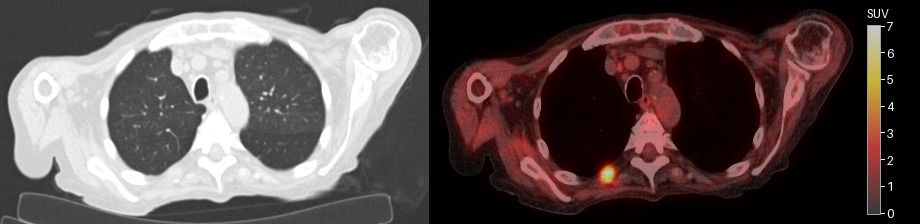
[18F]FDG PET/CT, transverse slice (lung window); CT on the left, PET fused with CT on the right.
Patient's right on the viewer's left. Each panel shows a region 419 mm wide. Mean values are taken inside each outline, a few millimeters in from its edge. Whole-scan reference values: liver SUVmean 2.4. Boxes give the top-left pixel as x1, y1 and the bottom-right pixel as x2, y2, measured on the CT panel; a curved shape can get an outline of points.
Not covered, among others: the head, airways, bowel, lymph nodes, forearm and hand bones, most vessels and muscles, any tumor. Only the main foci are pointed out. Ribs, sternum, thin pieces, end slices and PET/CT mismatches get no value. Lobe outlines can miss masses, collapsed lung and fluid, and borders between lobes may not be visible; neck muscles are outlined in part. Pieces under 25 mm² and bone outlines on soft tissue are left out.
Thoracic level.
| Structure | Location | Uptake |
|---|---|---|
| left lower lobe | x1=239 y1=125 x2=321 y2=170 | SUVmean about 0.2, well below the liver |
| left upper lobe | x1=235 y1=40 x2=324 y2=131 | SUVmean about 0.3, well below the liver |
| right upper lobe | x1=107 y1=48 x2=204 y2=174 | SUVmean about 0.3, well below the liver |
| aorta | x1=221 y1=86 x2=246 y2=125 | SUVmean about 1.6, below the liver |
| left deep back muscles | x1=224 y1=166 x2=252 y2=185 | SUVmean about 0.8 |
| right deep back muscles | x1=182 y1=169 x2=212 y2=188 | SUVmean about 0.7 |
| left humerus | x1=353 y1=21 x2=398 y2=69 | SUVmean about 0.9 |
| right humerus | x1=34 y1=72 x2=58 y2=102 | SUVmean about 1.3 |
| left scapula | outline 355,60 360,61 372,69 376,76 370,83 370,90 365,101 353,112 349,132 342,151 327,171 325,173 320,173 319,168 323,168 341,148 348,132 351,95 356,76 | SUVmean about 1.5 |
| right scapula | outline 94,156 99,158 123,188 135,197 134,200 127,198 113,180 102,179 90,170 88,162 | SUVmean about 1.5 |
| sternum | x1=182 y1=20 x2=237 y2=39 | - |
| vertebrae (parts of two levels) | x1=201 y1=112 x2=229 y2=131 and x1=202 y1=134 x2=229 y2=153 and outline 202,157 211,163 221,162 225,157 234,157 235,161 221,171 220,185 214,174 203,165 198,164 198,160 | SUVmean about 1.9 |
| right ribs | x1=148 y1=29 x2=169 y2=50 and x1=116 y1=51 x2=134 y2=73 and x1=101 y1=98 x2=107 y2=117 and x1=192 y1=135 x2=200 y2=149 and x1=105 y1=140 x2=115 y2=158 and x1=122 y1=171 x2=146 y2=184 | - |
| left ribs | x1=253 y1=26 x2=269 y2=42 and x1=290 y1=42 x2=306 y2=57 and x1=322 y1=83 x2=329 y2=108 and x1=319 y1=128 x2=329 y2=147 and x1=231 y1=134 x2=242 y2=148 and x1=293 y1=162 x2=315 y2=176 | - |
Focal uptake in the chest, right of the midline, next to the right upper lobe and the right deep back muscles, at x1=167 y1=166 x2=181 y2=183: peak over SUV 7, where the scale ends.